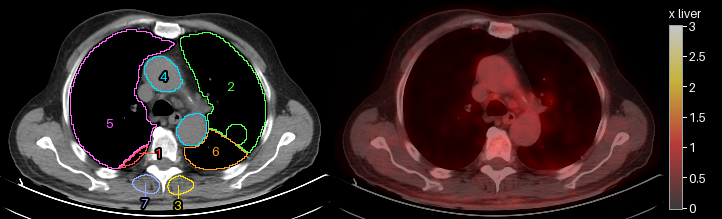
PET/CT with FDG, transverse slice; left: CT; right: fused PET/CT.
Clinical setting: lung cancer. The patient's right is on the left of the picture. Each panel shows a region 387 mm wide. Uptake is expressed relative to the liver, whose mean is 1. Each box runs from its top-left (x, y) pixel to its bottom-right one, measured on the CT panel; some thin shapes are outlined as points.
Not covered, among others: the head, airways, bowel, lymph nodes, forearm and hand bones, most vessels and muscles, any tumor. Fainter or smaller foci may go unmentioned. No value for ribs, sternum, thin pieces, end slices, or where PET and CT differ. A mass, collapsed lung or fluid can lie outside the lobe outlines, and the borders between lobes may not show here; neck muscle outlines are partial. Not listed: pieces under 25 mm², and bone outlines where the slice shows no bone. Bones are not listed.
The slice passes through the chest.
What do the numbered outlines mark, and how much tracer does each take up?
1: right lower lobe
2: left upper lobe, mean uptake 0.2 times the liver's
3: left deep back muscles, mean uptake 0.3 times the liver's
4: aorta, mean uptake 0.8 times the liver's
5: right upper lobe, mean uptake 0.2 times the liver's
6: left lower lobe, mean uptake 0.4 times the liver's
7: right deep back muscles, mean uptake 0.4 times the liver's